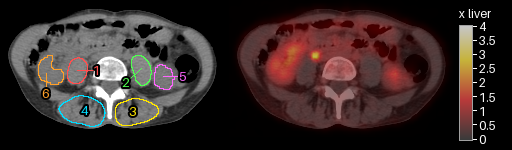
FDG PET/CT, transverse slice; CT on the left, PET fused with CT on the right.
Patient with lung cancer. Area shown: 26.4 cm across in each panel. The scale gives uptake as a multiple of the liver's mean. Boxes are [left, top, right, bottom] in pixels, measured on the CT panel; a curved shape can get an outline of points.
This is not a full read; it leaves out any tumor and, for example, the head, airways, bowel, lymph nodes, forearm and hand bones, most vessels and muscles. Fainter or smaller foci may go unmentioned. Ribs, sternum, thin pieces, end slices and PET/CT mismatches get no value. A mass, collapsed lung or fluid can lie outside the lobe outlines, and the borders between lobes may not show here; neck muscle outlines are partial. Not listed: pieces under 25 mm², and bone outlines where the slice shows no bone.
Abdominal level.
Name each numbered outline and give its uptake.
1: right psoas, mean uptake 0.3 times the liver's
2: left psoas, mean uptake 0.3 times the liver's
3: left deep back muscles, mean uptake 0.3 times the liver's
4: right deep back muscles, mean uptake 0.3 times the liver's
5: left kidney, mean uptake 1.2 times the liver's
6: right kidney, mean uptake 1.4 times the liver's
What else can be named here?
Vertebra: [94, 57, 126, 80] and outline 98,89 102,90 108,96 119,90 124,95 122,98 117,98 112,102 111,116 109,118 107,102 102,97 96,95; mean uptake 0.8 times the liver's
Further areas of uptake in the abdomen or pelvis: [83, 52, 89, 58]; peak uptake 3.0 times the liver's mean.